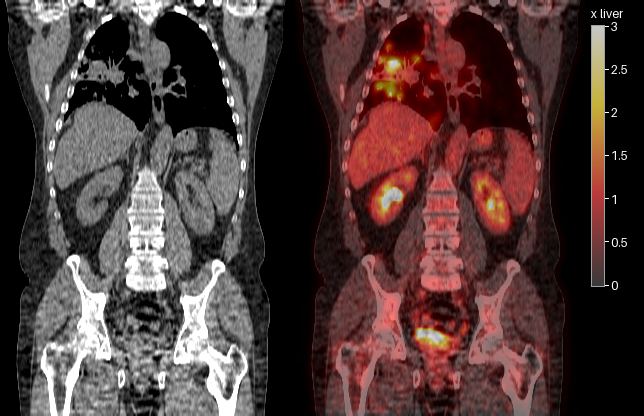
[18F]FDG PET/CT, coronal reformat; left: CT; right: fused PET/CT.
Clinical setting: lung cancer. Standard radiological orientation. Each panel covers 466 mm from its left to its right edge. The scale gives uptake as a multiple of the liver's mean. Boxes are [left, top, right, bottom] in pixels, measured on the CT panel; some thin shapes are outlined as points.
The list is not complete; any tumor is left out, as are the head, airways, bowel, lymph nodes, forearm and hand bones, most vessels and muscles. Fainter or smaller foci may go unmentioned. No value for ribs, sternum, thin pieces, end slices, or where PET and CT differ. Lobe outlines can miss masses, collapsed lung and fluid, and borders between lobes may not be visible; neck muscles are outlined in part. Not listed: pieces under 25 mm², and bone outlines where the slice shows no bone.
The plane lies in the middle of the trunk.
Anatomy and uptake:
Left adrenal gland: [174, 160, 180, 165]
Right adrenal gland: [119, 150, 129, 162]
Left kidney: [174, 169, 214, 234]; mean uptake 1.2 times the liver's
Right kidney: [76, 166, 122, 224]; mean uptake 1.4 times the liver's
Liver: [54, 103, 137, 190]; here 1.1 times the whole liver's mean
Left lower lobe: [164, 50, 236, 137] and [163, 72, 176, 83]; mean uptake 0.2 times the liver's
Right lower lobe: outline 127,59 128,63 138,63 140,71 134,72 135,80 144,81 149,88 150,112 147,116 147,121 143,122 143,127 140,130 136,122 126,112 122,112 121,108 117,108 113,102 81,102 65,118 78,81 81,81 80,90 86,91 88,88 92,97 102,97 105,100 108,96 107,93 103,93 101,90 98,77 95,77 94,80 83,80 83,78 90,78 91,75 109,75 117,84 122,84 125,81 127,93 132,94 133,97 138,97 140,91 133,87 132,80 130,83 130,78 125,69 119,68 122,63 127,62; mean uptake 0.6 times the liver's
Right middle lobe: [79, 69, 102, 80]
Left upper lobe: [157, 13, 211, 58]; mean uptake 0.2 times the liver's
Right upper lobe: [81, 19, 127, 68]; mean uptake 0.3 times the liver's away from the focus
Pancreas: [195, 166, 204, 174]
Spleen: [205, 128, 239, 215]; mean uptake 0.8 times the liver's
Stomach: [175, 128, 196, 152]; mean uptake 1.0 times the liver's
Aorta: [150, 125, 173, 174] and [150, 41, 170, 68]; mean uptake 0.8 times the liver's
Left gluteus medius: [216, 272, 250, 343]; mean uptake 0.3 times the liver's
Right gluteus medius: [34, 266, 69, 349]; mean uptake 0.3 times the liver's
Left gluteus minimus: [205, 294, 223, 343]; mean uptake 0.3 times the liver's
Right gluteus minimus: outline 71,291 77,291 80,297 80,318 71,334 68,334 63,340 59,340 58,343 54,343 54,338 58,338 64,331 70,315; mean uptake 0.3 times the liver's
Left psoas: [164, 194, 190, 271]; mean uptake 0.3 times the liver's
Left iliopsoas: [187, 272, 209, 296]
Right iliopsoas: [80, 203, 127, 293]; mean uptake 0.3 times the liver's
Left ilium and acetabulum: outline 215,260 223,263 224,271 218,275 217,281 209,291 205,303 204,324 206,337 190,344 188,349 192,359 189,362 174,362 174,350 185,321 183,297 185,294 187,297 198,297 205,290 208,282 211,281 212,266; mean uptake 0.6 times the liver's
Left inferior pubic (ischiopubic) ramus and ischium: [157, 372, 165, 387]
Right ilium and acetabulum: outline 68,256 78,256 78,274 85,287 92,294 103,294 105,297 102,321 105,325 110,347 109,359 98,359 97,350 100,344 91,334 82,334 77,327 82,315 82,300 81,294 73,281 73,272 70,266 67,265; mean uptake 0.8 times the liver's
Right inferior pubic (ischiopubic) ramus: [118, 369, 124, 387]
Sacrum: [126, 272, 165, 290]; mean uptake 0.9 times the liver's
Left clavicle: [195, 0, 204, 5]
Right clavicle: [84, 0, 94, 5]
Left femur: [187, 338, 247, 415]; mean uptake 0.4 times the liver's
Right femur: [41, 332, 99, 415]; mean uptake 0.5 times the liver's
Left humerus: [226, 0, 256, 18]; mean uptake 0.2 times the liver's
Right humerus: [34, 0, 64, 21]; mean uptake 0.4 times the liver's
Left scapula: [214, 0, 220, 2]
Right scapula: [45, 84, 48, 99] and [69, 0, 74, 5]
Vertebrae (parts of 8 levels): [136, 0, 154, 2] and [139, 3, 156, 18] and [144, 16, 153, 24] and [134, 172, 160, 190] and [128, 194, 162, 212] and [129, 216, 162, 234] and [130, 238, 163, 252] and [125, 256, 167, 271]; mean uptake 0.9 times the liver's
Right ribs: [102, 16, 111, 24] and [87, 31, 94, 40] and [78, 50, 83, 58] and [71, 69, 76, 77] and [67, 88, 72, 96] and [62, 103, 66, 112] and [56, 122, 61, 130] and [50, 141, 53, 149] and [48, 163, 51, 171] and [50, 188, 54, 196] and [54, 213, 59, 218]
Left ribs: [156, 3, 160, 8] and [174, 6, 185, 15] and [199, 25, 206, 30] and [213, 44, 217, 49] and [219, 59, 224, 68] and [223, 78, 228, 87] and [227, 97, 233, 105] and [232, 113, 238, 124] and [237, 134, 241, 143] and [241, 160, 245, 171] and [239, 191, 242, 196] and [232, 216, 236, 221]
Increased uptake in or close to the left kidney lies at [192, 200, 199, 209]; peak over 3 x liver, where the scale ends. Increased uptake in or close to the right kidney lies at [85, 185, 107, 212]; peak over 3 x liver, where the scale ends.
An area of increased uptake lies in the chest, right of the midline, next to the right lower lobe and the right upper lobe, covering [79, 56, 110, 96]; peak over 3 x liver, where the scale ends. There is a focus of increased uptake in the right lung field, in or next to the right upper lobe (peak uptake 1.9 times the liver's mean), at [117, 53, 125, 62]. A focus of increased uptake lies at the edge of the right upper lobe, at [92, 44, 96, 49]; peak uptake 1.7 times the liver's mean.
Further areas of uptake in the abdomen or pelvis: [120, 328, 150, 343]; peak over 3 x liver, where the scale ends.